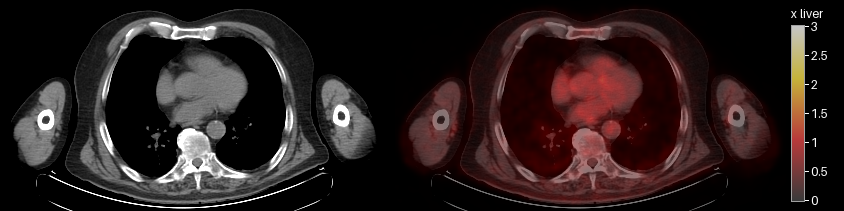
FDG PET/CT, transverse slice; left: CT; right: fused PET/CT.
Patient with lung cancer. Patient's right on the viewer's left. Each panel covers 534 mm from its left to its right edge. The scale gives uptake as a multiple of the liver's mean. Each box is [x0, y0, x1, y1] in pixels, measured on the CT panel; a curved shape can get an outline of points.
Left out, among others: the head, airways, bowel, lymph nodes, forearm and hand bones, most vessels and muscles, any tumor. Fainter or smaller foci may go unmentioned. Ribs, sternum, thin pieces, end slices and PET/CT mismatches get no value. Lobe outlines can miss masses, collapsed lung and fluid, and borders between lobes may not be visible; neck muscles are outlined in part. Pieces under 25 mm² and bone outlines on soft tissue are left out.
Thoracic level.
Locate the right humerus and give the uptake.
At [37, 109, 53, 129]; about 0.2 x liver.
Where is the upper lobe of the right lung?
At [131, 35, 162, 44].
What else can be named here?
Aorta: [174, 72, 200, 97] and [206, 121, 225, 138]; about 0.8 x liver
Middle lobe of the right lung: [106, 39, 181, 111]; about 0.2 x liver
Left atrium: [173, 93, 218, 122]; about 0.8 x liver
Heart muscle: [204, 67, 247, 108]; about 0.6 x liver
Vertebrae (parts of two levels): [176, 130, 219, 179] and [194, 173, 200, 187]
Right ventricle: [187, 54, 222, 75]; about 0.7 x liver
Left paraspinal muscles: [202, 174, 235, 188]; about 0.4 x liver
Left ribs: [269, 52, 285, 81] and [285, 108, 292, 131] and outline 282,145 284,147 285,146 282,156 277,163 268,170 271,160 and outline 212,153 224,167 244,174 245,176 231,177 222,175 220,168 210,158
Left ventricle: [201, 79, 236, 101]
Left humerus: [333, 105, 348, 126]; about 0.2 x liver
Lower lobe of the left lung: [216, 84, 284, 169]; about 0.3 x liver
Right paraspinal muscles: [167, 175, 194, 190]; about 0.4 x liver
Lower lobe of the right lung: [106, 101, 180, 176]; about 0.4 x liver
Right ribs: [102, 70, 112, 99] and [100, 124, 112, 154] and outline 181,155 183,157 183,162 174,173 172,179 167,181 157,180 167,174 176,165 and [123, 167, 142, 181]
Upper lobe of the left lung: outline 219,38 245,38 259,45 272,60 278,72 280,85 277,83 265,87 246,100 250,92 250,83 245,69 226,52 203,42 215,41; about 0.2 x liver
Right atrium: [153, 67, 175, 104]; about 0.7 x liver
Sternum: [172, 27, 204, 38]